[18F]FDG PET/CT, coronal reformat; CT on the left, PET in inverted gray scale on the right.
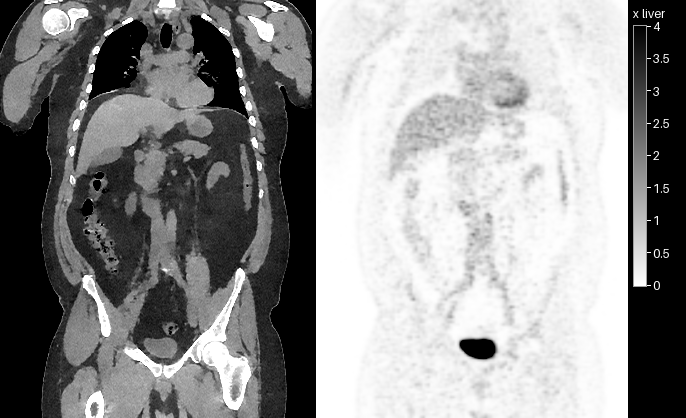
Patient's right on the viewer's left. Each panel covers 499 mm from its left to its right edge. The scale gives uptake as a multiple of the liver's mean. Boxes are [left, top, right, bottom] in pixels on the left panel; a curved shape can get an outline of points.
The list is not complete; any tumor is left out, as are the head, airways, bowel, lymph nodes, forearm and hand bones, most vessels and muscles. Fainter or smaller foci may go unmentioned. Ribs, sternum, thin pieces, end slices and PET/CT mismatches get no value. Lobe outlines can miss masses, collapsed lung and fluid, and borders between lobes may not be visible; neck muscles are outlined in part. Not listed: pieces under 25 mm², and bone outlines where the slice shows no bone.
The plane lies in the middle of the trunk.
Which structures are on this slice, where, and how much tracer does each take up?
Bladder [144, 337, 176, 357]: peak above the display maximum of 4 x liver. Liver [76, 93, 195, 174]: mean uptake on this slice 1.0 times the whole liver's mean. Lower lobe of the left lung at [208, 98, 247, 114]. Middle lobe of the right lung [89, 66, 135, 97]: about 0.3 x liver. Upper lobe of the left lung [191, 16, 242, 100]: about 0.3 x liver. Upper lobe of the right lung [94, 20, 145, 70]: about 0.3 x liver. Pancreas [136, 150, 165, 192] and [173, 139, 209, 157]: about 0.5 x liver. Stomach with its contents, [186, 114, 212, 137], about 0.6 x liver. Heart muscle [176, 80, 212, 108]: about 1.8 x liver. The left atrium is at [149, 68, 189, 98], about 0.9 x liver. The right atrium is at [146, 85, 162, 98]. Left ventricle [178, 85, 199, 102]: about 1.1 x liver. Aorta, [166, 209, 176, 234] and [177, 34, 193, 47], about 0.8 x liver. The left iliac artery is at [183, 282, 192, 304]. Right iliac artery at outline 155,264 156,274 154,275 154,278 156,279 156,282 153,286 144,289 143,291 134,293 135,290 137,290 143,283 148,282 153,276. Left iliac vein, [188, 305, 196, 326] and [171, 268, 182, 286] and [160, 258, 167, 267], about 0.7 x liver. Left common iliac vein: [160, 247, 167, 256]. Right iliac vein [129, 293, 144, 329] and [149, 240, 158, 277]: about 0.8 x liver. The IVC is at [151, 212, 165, 238] and [152, 96, 162, 102], about 0.9 x liver. Portal or splenic vein: [149, 149, 159, 154] and [182, 155, 190, 160] and [141, 128, 145, 132]. Pulmonary artery [152, 51, 190, 64]: about 0.9 x liver. Left gluteus medius, [240, 280, 254, 349], about 0.2 x liver. The right gluteus medius is at [63, 299, 86, 351], about 0.2 x liver. Left gluteus minimus, [228, 302, 241, 351], about 0.2 x liver. The right gluteus minimus is at [87, 295, 98, 336], about 0.2 x liver. The left iliopsoas muscle is at [186, 253, 232, 329], about 0.2 x liver. Right iliopsoas muscle [98, 290, 134, 346] and [98, 352, 111, 382]: about 0.2 x liver. Left pelvic bone, outline 238,268 243,270 244,279 231,307 228,321 225,324 223,332 225,338 221,341 211,341 207,344 197,362 188,357 183,360 181,366 175,369 170,377 166,377 163,372 164,364 174,363 181,358 194,343 194,340 210,328 210,325 224,308 235,286 236,269, about 0.5 x liver. Right iliac bone outline 84,275 90,275 106,314 109,328 106,336 101,332 97,304 93,295 83,287 82,278: about 0.4 x liver. Right pubis outline 135,348 139,348 149,359 160,364 160,373 157,376 143,362 133,358 126,352 126,349: about 0.3 x liver. Left femur [203, 342, 249, 409]: about 0.3 x liver. The right femur is at [85, 392, 104, 417], about 0.3 x liver. The right humerus is at [42, 6, 68, 34], about 0.3 x liver. Left scapula [248, 14, 273, 39] and [264, 0, 286, 9]: about 0.4 x liver. The right scapula is at [67, 6, 87, 28] and [44, 0, 60, 3], about 0.4 x liver. Vertebrae (parts of two levels): [158, 0, 174, 5] and [164, 9, 169, 13]. Right ribs at [122, 18, 132, 23] and [104, 29, 111, 34] and [93, 46, 98, 53] and [89, 65, 93, 72] and [86, 84, 91, 92] and [80, 100, 84, 109] and [73, 119, 78, 129] and [69, 146, 73, 154] and [69, 175, 74, 184]. Left ribs: [202, 13, 210, 19] and [218, 28, 229, 35] and [232, 49, 238, 57] and [236, 68, 241, 77] and [239, 86, 245, 94] and [246, 103, 250, 109] and [249, 116, 254, 124] and [251, 136, 256, 147] and [257, 161, 260, 169] and [259, 189, 262, 197].